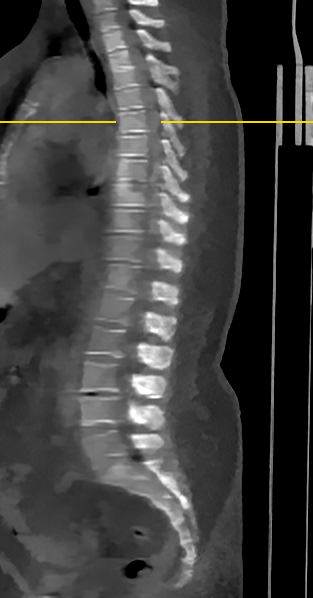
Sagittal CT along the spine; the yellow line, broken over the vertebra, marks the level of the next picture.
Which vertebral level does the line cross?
The line runs through the body of T6.
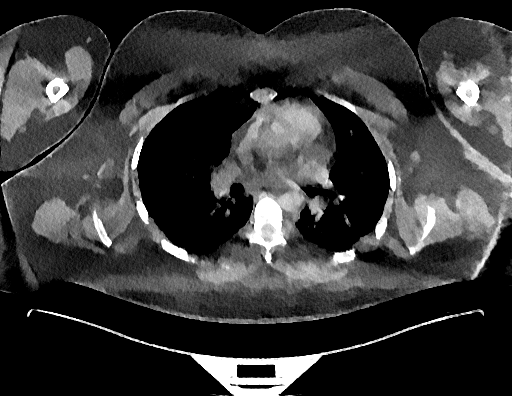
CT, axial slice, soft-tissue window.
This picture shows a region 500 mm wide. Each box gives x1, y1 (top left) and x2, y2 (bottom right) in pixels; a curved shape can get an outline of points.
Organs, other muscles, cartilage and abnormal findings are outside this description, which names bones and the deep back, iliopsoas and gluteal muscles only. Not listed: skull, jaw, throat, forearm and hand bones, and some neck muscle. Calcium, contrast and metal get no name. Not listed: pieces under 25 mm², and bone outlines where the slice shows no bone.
Part of T5: x1=265 y1=252 x2=271 y2=262. The T6 vertebra is at x1=253 y1=200 x2=281 y2=231 and x1=249 y1=235 x2=284 y2=249. The left 3rd rib is at x1=326 y1=96 x2=354 y2=111. The left 4th rib is at x1=388 y1=161 x2=394 y2=189. Left 5th rib: x1=377 y1=218 x2=387 y2=238. Left 6th rib at x1=332 y1=250 x2=354 y2=263. Right 4th rib at x1=132 y1=136 x2=142 y2=167. Right 5th rib: x1=137 y1=201 x2=146 y2=221. Right 6th rib at x1=161 y1=239 x2=194 y2=261. The left humerus is at x1=457 y1=80 x2=479 y2=105. The right humerus is at x1=46 y1=77 x2=66 y2=100. Left scapula: outline 430,207 435,210 435,222 424,238 424,245 417,251 411,252 411,247 415,246 424,234. Right scapula at x1=93 y1=213 x2=109 y2=245. Left deep back muscles: x1=274 y1=247 x2=308 y2=271. The right deep back muscles are at x1=223 y1=245 x2=262 y2=271.